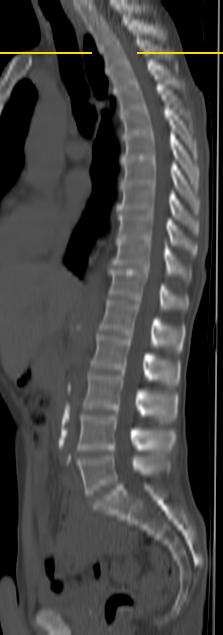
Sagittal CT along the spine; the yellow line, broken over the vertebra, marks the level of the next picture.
Level: T3.
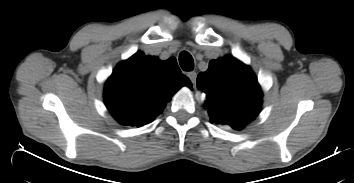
Axial CT, soft-tissue window.
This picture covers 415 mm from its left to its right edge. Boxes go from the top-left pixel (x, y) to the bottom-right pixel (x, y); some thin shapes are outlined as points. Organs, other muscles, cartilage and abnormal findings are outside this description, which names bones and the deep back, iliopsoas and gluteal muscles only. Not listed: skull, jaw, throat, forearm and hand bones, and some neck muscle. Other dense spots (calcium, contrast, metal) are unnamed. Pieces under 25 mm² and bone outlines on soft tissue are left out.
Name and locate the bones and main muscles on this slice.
Anatomy:
- T3 vertebra: (171, 88) to (194, 112) and outline (168, 118) (181, 126) (196, 120) (198, 121) (185, 132) (182, 150) (179, 148) (179, 133) (167, 121)
- Part of T4: (202, 130) to (207, 136) and (156, 127) to (162, 132) and (189, 118) to (196, 122)
- Left 1st rib: (232, 48) to (249, 64)
- Left 2nd rib: (259, 71) to (271, 90)
- Left 3rd rib: (260, 105) to (271, 123)
- Left 4th rib: outline (205, 122) (227, 133) (242, 136) (242, 138) (240, 141) (233, 141) (213, 135) (210, 133)
- Right 1st rib: (122, 47) to (135, 59)
- Right 2nd rib: (97, 67) to (110, 83)
- Right 3rd rib: (96, 100) to (105, 115)
- Right 4th rib: outline (156, 120) (160, 120) (155, 128) (146, 132) (130, 136) (122, 136) (118, 133) (119, 131) (143, 127)
- Sternum: (195, 24) to (203, 31)
- Left clavicle: (196, 28) to (223, 45)
- Right clavicle: (140, 26) to (170, 43)
- Left scapula: outline (302, 100) (310, 100) (312, 107) (300, 116) (287, 137) (286, 147) (290, 154) (288, 160) (282, 160) (280, 147) (274, 140) (250, 147) (240, 146) (247, 141) (282, 132) (294, 120) (298, 104)
- Right scapula: outline (47, 93) (53, 93) (60, 99) (69, 116) (79, 126) (117, 139) (122, 148) (102, 136) (83, 133) (75, 139) (75, 156) (68, 156) (66, 139) (56, 114) (42, 105) (42, 96)
- Left deep back muscles: (187, 129) to (210, 149)
- Right deep back muscles: (153, 127) to (177, 149)